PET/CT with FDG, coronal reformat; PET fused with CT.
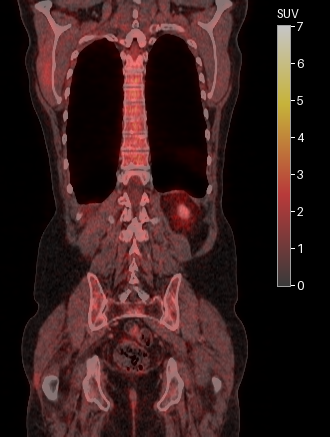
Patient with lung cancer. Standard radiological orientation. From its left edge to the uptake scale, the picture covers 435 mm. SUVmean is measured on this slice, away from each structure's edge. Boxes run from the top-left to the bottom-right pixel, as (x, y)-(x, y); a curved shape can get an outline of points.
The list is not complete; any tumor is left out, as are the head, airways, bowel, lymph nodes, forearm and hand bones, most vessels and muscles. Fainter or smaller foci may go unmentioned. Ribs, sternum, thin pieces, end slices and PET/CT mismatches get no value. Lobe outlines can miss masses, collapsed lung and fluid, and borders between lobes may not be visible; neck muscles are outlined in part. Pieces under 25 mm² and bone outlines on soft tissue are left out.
The plane lies in the back part of the trunk.
Anatomy and uptake:
Left kidney: (176, 203)-(190, 218)
Left lower lobe: (146, 53)-(205, 147); SUVmean about 0.2
Right lower lobe: (66, 53)-(122, 147); SUVmean about 0.2
Left upper lobe: (151, 36)-(194, 65); SUVmean about 0.3
Right upper lobe: (77, 39)-(118, 59)
Left deep back muscles: (140, 231)-(173, 280) and (139, 0)-(159, 31); SUVmean about 0.9
Right deep back muscles: (92, 229)-(126, 290) and (113, 4)-(131, 35); SUVmean about 0.9
Left gluteus maximus: (200, 300)-(232, 374) and (199, 405)-(222, 436); SUVmean about 0.7
Right gluteus maximus: (35, 306)-(62, 372) and (51, 420)-(64, 436); SUVmean about 0.8
Left gluteus medius: (179, 278)-(197, 340); SUVmean about 0.8
Right gluteus medius: (68, 276)-(88, 338); SUVmean about 0.9
Left hip bone: (157, 356)-(182, 410); SUVmean about 1.0
Left ilium: (162, 274)-(180, 329); SUVmean about 1.5
Right hip bone: (83, 354)-(109, 410); SUVmean about 1.1
Right ilium: (87, 272)-(105, 331); SUVmean about 1.6
Sacrum: (102, 287)-(163, 323); SUVmean about 1.1
Left femur: (212, 377)-(220, 391)
Right femur: (42, 375)-(57, 398); SUVmean about 0.4
Left scapula: outline (216, 0) (228, 0) (230, 5) (220, 13) (217, 22) (212, 28) (216, 72) (211, 97) (207, 97) (212, 87) (215, 70) (213, 45) (207, 30) (198, 23) (205, 24) (209, 22) (217, 8); SUVmean about 0.7
Right scapula: outline (43, 0) (49, 0) (50, 7) (48, 10) (54, 22) (56, 24) (68, 24) (69, 26) (61, 32) (55, 43) (53, 54) (53, 87) (60, 98) (59, 102) (55, 98) (51, 80) (54, 32) (47, 17) (35, 7) (36, 4); SUVmean about 0.9
Vertebrae (parts of 18 levels): (134, 0)-(139, 3) and (132, 9)-(137, 18) and (132, 21)-(138, 27) and (148, 24)-(158, 33) and (126, 28)-(145, 38) and (120, 38)-(131, 46) and (137, 38)-(145, 48) and (125, 56)-(143, 70) and (123, 73)-(143, 85) and (123, 86)-(144, 102) and (123, 103)-(145, 117) and (123, 118)-(145, 132) and (120, 135)-(148, 149) and (120, 152)-(148, 168) and (121, 171)-(148, 185) and (118, 193)-(129, 205) and (141, 193)-(147, 203) and outline (143, 206) (147, 217) (156, 218) (157, 220) (156, 222) (144, 220) (141, 223) (141, 241) (136, 239) (134, 230) (131, 231) (130, 239) (126, 241) (125, 231) (127, 225) (134, 218) (137, 221) (142, 220) and (120, 208)-(126, 220) and (127, 210)-(130, 218) and (109, 216)-(114, 222) and (120, 229)-(124, 239) and (143, 229)-(147, 239) and (129, 238)-(142, 256) and (129, 259)-(137, 271) and (129, 274)-(137, 282); SUVmean about 2.3
Right ribs: (78, 36)-(90, 44) and (106, 36)-(116, 40) and (71, 51)-(76, 59) and (120, 51)-(125, 61) and (66, 69)-(72, 78) and (65, 88)-(69, 98) and (63, 111)-(67, 121) and (62, 135)-(65, 145) and (64, 159)-(67, 170) and (118, 176)-(119, 181) and (66, 184)-(70, 192) and (75, 212)-(79, 220)
Left ribs: (162, 24)-(184, 31) and (148, 38)-(154, 42) and (188, 39)-(195, 48) and (143, 51)-(147, 61) and (196, 58)-(201, 65) and (199, 73)-(204, 82) and (201, 92)-(205, 100) and (204, 109)-(206, 117) and (206, 131)-(208, 140) and (207, 158)-(210, 164) and (207, 186)-(210, 192)